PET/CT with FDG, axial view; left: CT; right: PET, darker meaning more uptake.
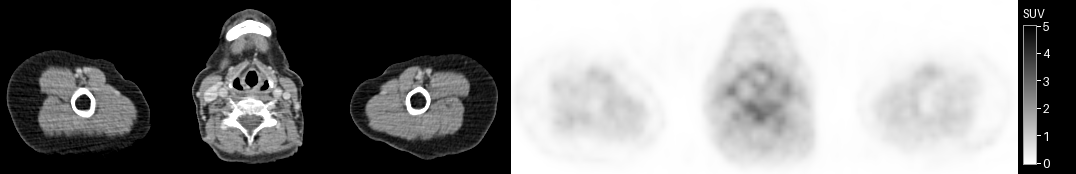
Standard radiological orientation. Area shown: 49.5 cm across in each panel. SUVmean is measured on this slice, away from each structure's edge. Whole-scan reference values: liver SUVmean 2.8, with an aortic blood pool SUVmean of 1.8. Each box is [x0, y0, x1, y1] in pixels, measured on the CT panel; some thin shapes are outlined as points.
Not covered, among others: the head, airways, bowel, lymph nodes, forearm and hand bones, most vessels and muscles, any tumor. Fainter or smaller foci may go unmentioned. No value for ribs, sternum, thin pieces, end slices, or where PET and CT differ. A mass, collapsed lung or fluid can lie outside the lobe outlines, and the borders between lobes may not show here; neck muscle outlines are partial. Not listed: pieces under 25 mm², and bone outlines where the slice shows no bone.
Level of the lower cervical spine.
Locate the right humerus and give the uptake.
At [71, 88, 95, 117]; SUVmean 0.6.
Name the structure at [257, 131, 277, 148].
Left deep back muscles (part), SUVmean 1.1.
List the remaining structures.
Right deep back muscles (part): [221, 131, 239, 147]; SUVmean 1.0
Cervical vertebra: outline 248,98 264,105 273,102 276,112 268,117 274,118 276,124 261,127 253,135 251,144 239,127 223,122 227,116 224,112 231,114 234,111 230,101 237,103; SUVmean 2.6
Left humerus: [405, 87, 430, 115]; SUVmean 0.5